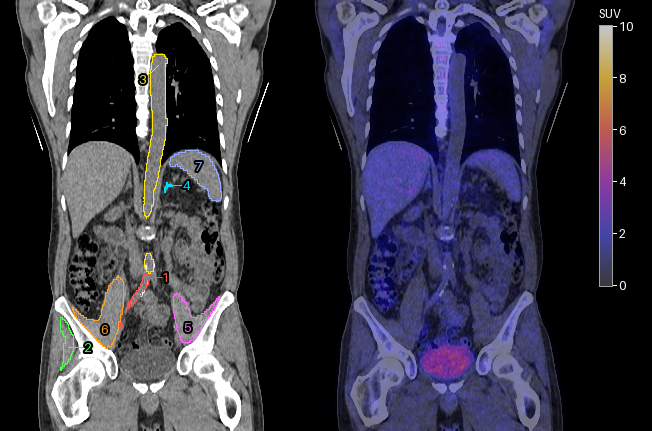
PET/CT with FDG, coronal view; CT on the left, PET fused with CT on the right.
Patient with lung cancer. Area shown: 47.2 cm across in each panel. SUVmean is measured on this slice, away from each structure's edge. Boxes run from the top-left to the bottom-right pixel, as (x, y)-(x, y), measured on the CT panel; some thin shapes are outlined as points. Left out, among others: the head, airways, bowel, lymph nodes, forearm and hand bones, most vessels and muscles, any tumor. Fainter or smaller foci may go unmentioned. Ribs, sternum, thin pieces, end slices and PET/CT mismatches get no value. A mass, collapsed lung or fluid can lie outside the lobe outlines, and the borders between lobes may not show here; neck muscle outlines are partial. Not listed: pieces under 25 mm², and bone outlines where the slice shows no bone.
The plane lies in the back part of the trunk.
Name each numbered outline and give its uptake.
1: right iliac artery, mean SUV 1.4
2: right gluteus minimus, mean SUV 1.0
3: aorta, mean SUV 1.2
4: left adrenal
5: left iliopsoas muscle, mean SUV 0.9
6: right iliopsoas muscle, mean SUV 1.0
7: spleen, mean SUV 1.7
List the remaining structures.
Right adrenal: (123, 171)-(131, 192)
Bladder: (121, 347)-(173, 378); SUV up to 5.1 here
Liver: (65, 142)-(130, 237); mean SUV 2.0
Lower lobe of the left lung: (162, 51)-(220, 164); mean SUV 0.5
Lower lobe of the right lung: (67, 73)-(139, 162); mean SUV 0.5
Upper lobe of the left lung: (155, 22)-(214, 98); mean SUV 0.5
Upper lobe of the right lung: (74, 17)-(132, 93); mean SUV 0.4
Left common iliac artery: (150, 272)-(156, 284)
Left iliac artery: (173, 322)-(176, 331)
Left iliac vein: (174, 332)-(181, 344)
Right iliac vein: (116, 330)-(120, 338)
IVC: (126, 216)-(141, 273)
Left paraspinal muscles: (152, 0)-(160, 3)
Right paraspinal muscles: (119, 0)-(134, 5)
Left gluteus medius: (223, 309)-(243, 357); mean SUV 1.1
Right gluteus medius: (48, 324)-(61, 376); mean SUV 0.9
Left gluteus minimus: (216, 311)-(232, 359); mean SUV 0.9
Left iliac bone and acetabulum: outline (226, 290) (231, 292) (232, 301) (220, 311) (211, 349) (199, 353) (192, 362) (192, 368) (186, 374) (179, 374) (177, 360) (181, 350) (190, 345) (201, 333) (205, 322) (214, 312) (223, 292); mean SUV 1.3
Left pelvic bone: (149, 380)-(164, 393)
Right iliac bone and acetabulum: outline (60, 296) (63, 296) (69, 310) (87, 333) (102, 347) (112, 352) (117, 365) (115, 378) (109, 378) (104, 366) (95, 361) (84, 361) (80, 357) (78, 343) (68, 320) (61, 312) (55, 310) (55, 300); mean SUV 1.3
Right pubis: (132, 382)-(145, 393)
Left clavicle: (197, 0)-(223, 16); mean SUV 0.8
Right clavicle: (62, 0)-(86, 14); mean SUV 0.6
Left femur: (193, 352)-(240, 430); mean SUV 0.8
Right femur: (52, 358)-(104, 426); mean SUV 0.9
Left humerus: (229, 4)-(247, 23); mean SUV 0.5
Right humerus: (37, 0)-(56, 23); mean SUV 0.4
Left scapula: (206, 11)-(239, 44) and (223, 0)-(237, 5) and (237, 90)-(240, 100); mean SUV 1.1
Right scapula: outline (60, 11) (78, 11) (79, 20) (73, 27) (61, 34) (56, 45) (51, 77) (51, 100) (54, 109) (53, 115) (51, 115) (43, 89) (43, 73) (46, 59) (44, 26) (50, 24) and (49, 0)-(59, 3); mean SUV 1.1
Vertebrae (parts of 10 levels): (135, 0)-(148, 8) and (119, 4)-(126, 10) and (130, 4)-(167, 20) and (129, 21)-(136, 29) and (144, 21)-(154, 36) and (132, 36)-(151, 51) and (132, 52)-(150, 66) and (133, 67)-(148, 81) and (135, 82)-(147, 96) and (135, 99)-(147, 113) and (137, 116)-(147, 130) and (137, 131)-(145, 136); mean SUV 2.1
Right ribs: (100, 9)-(108, 14) and (118, 17)-(124, 21) and (80, 24)-(90, 36) and (129, 32)-(131, 42) and (73, 43)-(80, 53) and (70, 60)-(76, 72) and (69, 77)-(73, 89) and (67, 97)-(72, 110) and (66, 124)-(69, 138) and (62, 154)-(66, 168) and (62, 197)-(64, 209)
Left ribs: outline (169, 6) (176, 7) (187, 17) (193, 19) (196, 22) (200, 33) (182, 16) (169, 12) and (156, 21)-(163, 25) and (152, 36)-(155, 42) and (203, 39)-(210, 51) and (211, 58)-(216, 70) and (215, 77)-(219, 89) and (216, 96)-(222, 106) and (217, 111)-(221, 125) and (220, 135)-(224, 149) and (222, 161)-(226, 173) and (224, 197)-(228, 209)
Increased uptake in or close to the bladder lies at (125, 364)-(143, 374) and (129, 347)-(168, 374); highest among them: SUV up to 5.1 here.